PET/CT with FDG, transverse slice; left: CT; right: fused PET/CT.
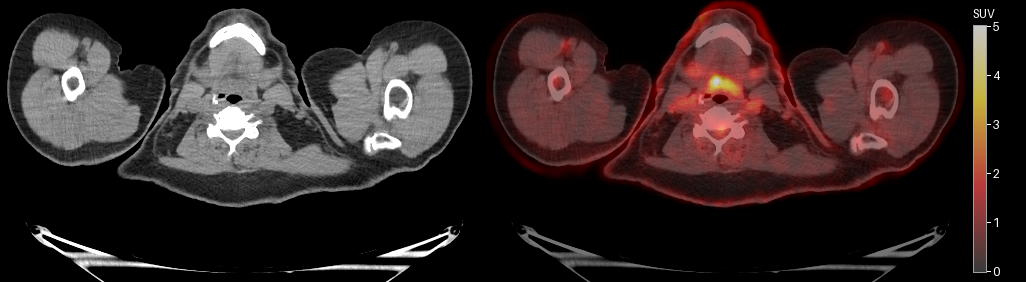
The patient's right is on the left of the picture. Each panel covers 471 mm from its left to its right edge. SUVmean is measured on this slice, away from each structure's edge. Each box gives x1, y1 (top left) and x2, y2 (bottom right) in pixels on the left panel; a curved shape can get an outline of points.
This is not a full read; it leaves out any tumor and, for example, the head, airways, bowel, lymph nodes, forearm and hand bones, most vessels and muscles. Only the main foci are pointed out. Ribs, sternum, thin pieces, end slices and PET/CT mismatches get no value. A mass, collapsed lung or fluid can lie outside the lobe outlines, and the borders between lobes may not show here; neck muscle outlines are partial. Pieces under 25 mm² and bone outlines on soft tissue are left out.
Level of the middle cervical spine.
Left paraspinal muscles (part) at x1=244 y1=149 x2=254 y2=159. The left clavicle is at x1=365 y1=138 x2=371 y2=150. Left humerus x1=384 y1=79 x2=412 y2=120: mean SUV 1.1. The right humerus is at x1=62 y1=66 x2=84 y2=100, mean SUV 1.0. Left scapula x1=371 y1=129 x2=399 y2=148: mean SUV 0.7. Cervical vertebrae (parts of two levels), x1=224 y1=107 x2=238 y2=113 and x1=207 y1=112 x2=259 y2=153, mean SUV 1.3.
A focus of increased uptake lies at the level of the middle of the neck, near the midline, in front of the spine, at x1=224 y1=76 x2=248 y2=89; peak above the display maximum of SUV 5.